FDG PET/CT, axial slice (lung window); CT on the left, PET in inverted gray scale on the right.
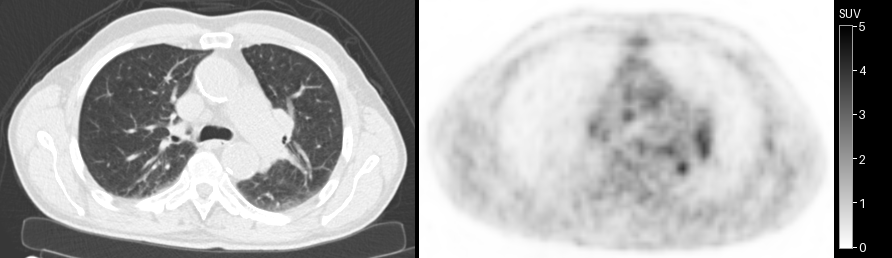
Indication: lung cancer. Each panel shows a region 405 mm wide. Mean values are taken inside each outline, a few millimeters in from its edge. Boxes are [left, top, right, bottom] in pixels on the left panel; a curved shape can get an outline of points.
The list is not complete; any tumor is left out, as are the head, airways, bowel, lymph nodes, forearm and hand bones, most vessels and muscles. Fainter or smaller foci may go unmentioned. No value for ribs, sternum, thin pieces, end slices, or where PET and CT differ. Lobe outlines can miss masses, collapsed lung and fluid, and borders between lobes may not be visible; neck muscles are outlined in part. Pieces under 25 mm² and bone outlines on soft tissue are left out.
The slice passes through the chest.
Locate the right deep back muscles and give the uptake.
At [161, 205, 197, 227]; SUVmean about 1.0.
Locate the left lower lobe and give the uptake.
At [242, 174, 309, 211]; SUVmean about 0.9.
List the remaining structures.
Right scapula: outline 40,131 50,136 56,151 57,174 69,198 82,209 82,214 78,212 57,181 53,154 39,141 37,135
Aorta: [198, 57, 237, 99] and [221, 141, 258, 179]; SUVmean about 1.8
Vertebrae (parts of two levels): [201, 152, 220, 170] and outline 193,178 215,181 218,193 231,201 238,213 230,213 217,197 210,197 213,186 206,180 195,184 197,196 189,196 177,207 167,208 169,201 189,190 and [193, 200, 214, 217]
Left upper lobe: [241, 43, 342, 197]; SUVmean about 0.5
Left deep back muscles: [209, 208, 246, 233]; SUVmean about 1.1
Sternum: [200, 32, 232, 47]
Left ribs: [299, 49, 337, 85] and [343, 129, 351, 160] and outline 225,175 235,190 256,209 288,219 283,224 272,224 243,216 241,209 220,187 and [316, 180, 337, 205]
Left scapula: outline 373,155 378,158 377,162 358,178 350,200 326,223 323,223 323,219 334,212 349,196 355,176 366,160
Right upper lobe: [78, 43, 212, 197]; SUVmean about 0.5
Pulmonary artery: [227, 88, 277, 156]; SUVmean about 1.8
Right ribs: outline 129,44 125,50 110,57 95,72 85,90 78,96 82,81 95,67 95,64 110,52 and [70, 140, 85, 180] and outline 184,172 188,177 186,188 165,202 162,210 154,211 138,205 173,187 and [93, 192, 115, 210]